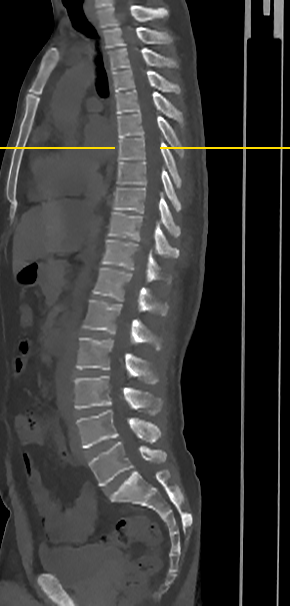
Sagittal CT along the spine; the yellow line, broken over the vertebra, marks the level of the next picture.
The slice is at T7.
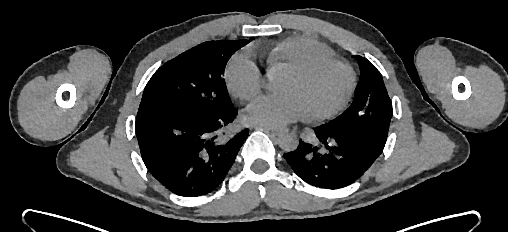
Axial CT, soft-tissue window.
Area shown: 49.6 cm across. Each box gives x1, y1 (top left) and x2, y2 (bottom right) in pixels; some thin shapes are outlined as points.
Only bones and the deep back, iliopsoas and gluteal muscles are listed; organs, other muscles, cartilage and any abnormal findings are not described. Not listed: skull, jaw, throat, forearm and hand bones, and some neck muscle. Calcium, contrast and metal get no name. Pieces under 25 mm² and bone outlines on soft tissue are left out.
The part of T6 is at x1=260 y1=188 x2=265 y2=196. T7 at x1=241 y1=133 x2=274 y2=166 and x1=232 y1=168 x2=285 y2=189. Left rib 4: x1=365 y1=52 x2=387 y2=78. The left rib 5 is at x1=393 y1=96 x2=400 y2=118. Left rib 6 at x1=384 y1=134 x2=395 y2=159. The left rib 7 is at outline 293,175 319,189 341,189 353,183 358,183 358,187 346,196 330,198 297,188. Right rib 4 at x1=136 y1=62 x2=159 y2=93. The right rib 5 is at x1=127 y1=116 x2=135 y2=139. The right rib 6 is at x1=131 y1=152 x2=146 y2=179. Right rib 7: outline 222,186 225,189 223,195 201,204 182,205 171,199 171,196 209,196. The sternum is at x1=243 y1=24 x2=281 y2=35. Left humerus: x1=452 y1=76 x2=471 y2=100. The right humerus is at x1=56 y1=82 x2=76 y2=109. The left paraspinal muscles are at x1=267 y1=183 x2=306 y2=205. Right paraspinal muscles: x1=219 y1=183 x2=258 y2=207.